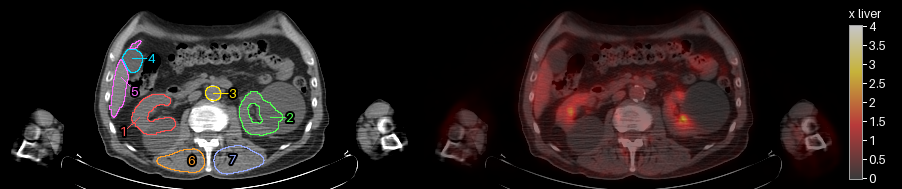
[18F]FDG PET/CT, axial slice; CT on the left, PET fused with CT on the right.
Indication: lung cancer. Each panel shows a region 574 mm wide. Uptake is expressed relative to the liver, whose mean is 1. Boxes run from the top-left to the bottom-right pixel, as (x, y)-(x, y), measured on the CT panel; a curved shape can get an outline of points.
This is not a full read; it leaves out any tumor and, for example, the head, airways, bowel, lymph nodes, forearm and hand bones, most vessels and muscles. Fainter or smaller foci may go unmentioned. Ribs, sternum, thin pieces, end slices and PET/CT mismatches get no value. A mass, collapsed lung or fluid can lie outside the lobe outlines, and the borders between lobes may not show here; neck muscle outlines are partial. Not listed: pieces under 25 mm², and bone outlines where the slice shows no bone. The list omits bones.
Abdomen.
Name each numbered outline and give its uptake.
1: right kidney, mean uptake 0.9 times the liver's
2: left kidney
3: aorta, mean uptake 0.7 times the liver's
4: gallbladder, mean uptake 0.3 times the liver's
5: liver, mean uptake on this slice 0.9 times the whole liver's mean
6: right deep back muscles, mean uptake 0.3 times the liver's
7: left deep back muscles, mean uptake 0.3 times the liver's
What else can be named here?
Pancreas: (184, 78)-(204, 90)
Inferior vena cava: (188, 90)-(201, 100)
Left psoas: (229, 109)-(239, 136)
Right psoas: (179, 115)-(189, 139)
Increased uptake in or close to the left kidney lies at (256, 116)-(261, 121); peak uptake 2.5 times the liver's mean.